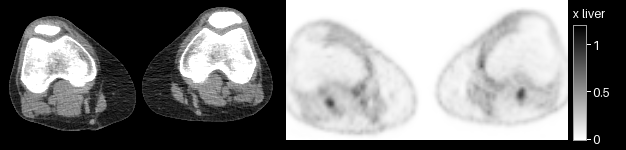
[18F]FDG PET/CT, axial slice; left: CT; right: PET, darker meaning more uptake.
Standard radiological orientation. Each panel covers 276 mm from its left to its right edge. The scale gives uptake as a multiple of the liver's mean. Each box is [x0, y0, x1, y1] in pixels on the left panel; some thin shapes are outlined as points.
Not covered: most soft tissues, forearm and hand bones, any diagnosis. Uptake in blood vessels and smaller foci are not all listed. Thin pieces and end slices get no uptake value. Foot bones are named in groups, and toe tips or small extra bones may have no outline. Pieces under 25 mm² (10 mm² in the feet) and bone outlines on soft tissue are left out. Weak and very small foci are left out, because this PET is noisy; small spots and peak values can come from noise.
Level of the knees.
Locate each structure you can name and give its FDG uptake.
| Structure | Location | Uptake |
|---|---|---|
| left femur | [180, 28, 255, 83] | mean uptake 0.2 times the liver's |
| right femur | [21, 36, 95, 93] | mean uptake 0.1 times the liver's |
| left patella | [208, 12, 241, 28] | mean uptake 0.3 times the liver's |
| right patella | [34, 23, 59, 35] | - |